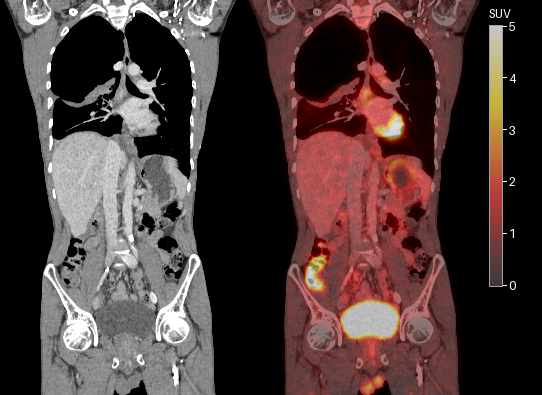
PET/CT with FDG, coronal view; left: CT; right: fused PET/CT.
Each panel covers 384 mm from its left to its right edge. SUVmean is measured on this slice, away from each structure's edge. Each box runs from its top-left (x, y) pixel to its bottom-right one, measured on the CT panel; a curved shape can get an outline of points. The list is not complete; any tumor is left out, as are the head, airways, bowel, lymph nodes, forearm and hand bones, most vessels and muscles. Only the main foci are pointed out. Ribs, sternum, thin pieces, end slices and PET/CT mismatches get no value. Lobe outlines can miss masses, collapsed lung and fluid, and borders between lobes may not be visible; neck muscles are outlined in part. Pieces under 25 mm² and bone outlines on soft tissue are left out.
The plane lies in the middle of the trunk.
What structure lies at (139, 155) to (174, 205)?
Stomach, SUVmean 1.6, above the liver.
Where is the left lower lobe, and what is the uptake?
At (135, 125) to (189, 175); SUVmean 0.5, well below the liver.
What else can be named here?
Vertebrae (parts of two levels): (103, 1) to (107, 3) and (107, 1) to (131, 16) and (111, 17) to (124, 27); SUVmean 1.6
Left iliopsoas: outline (141, 244) (145, 245) (157, 258) (166, 284) (177, 282) (187, 264) (187, 273) (184, 281) (171, 297) (171, 300) (163, 306) (158, 303) (158, 297) (146, 274) (146, 268) (139, 254) and (179, 336) to (193, 354); SUVmean 0.7
Right gluteus minimus: (51, 286) to (62, 325); SUVmean 0.6
Left clavicle: (160, 11) to (167, 16)
Right ribs: (80, 4) to (106, 16) and (60, 27) to (67, 35) and (50, 47) to (54, 53) and (47, 63) to (50, 72) and (47, 82) to (50, 88) and (48, 97) to (51, 108) and (49, 119) to (51, 128) and (50, 136) to (51, 149) and (48, 162) to (51, 171) and (52, 189) to (54, 198)
Right ilium and acetabulum: outline (47, 264) (53, 264) (55, 278) (68, 298) (80, 310) (88, 312) (93, 318) (96, 326) (96, 345) (94, 345) (94, 336) (90, 332) (89, 334) (81, 326) (69, 326) (66, 323) (68, 312) (54, 284) (44, 274); SUVmean 0.9
Spleen: (168, 159) to (185, 198); SUVmean 1.6, above the liver
Left gluteus medius: (193, 269) to (207, 315); SUVmean 0.6
Right iliac vein: (93, 297) to (98, 309)
Left atrium: (118, 99) to (149, 126); SUVmean 1.7, above the liver
Left humerus: (188, 0) to (215, 25); SUVmean 0.4
Right clavicle: (69, 8) to (76, 15)
Pancreas: (141, 191) to (153, 207); SUVmean 1.3, similar to the liver
Myocardium: (141, 114) to (159, 135); peak above SUV 5, the top of the scale
Right humerus: (23, 0) to (50, 24); SUVmean 0.4
Right iliac artery: (97, 266) to (109, 287)
Right lower lobe: (52, 97) to (120, 139) and (85, 67) to (96, 74); SUVmean 0.7, below the liver
Pulmonary artery: (137, 80) to (147, 90); SUVmean 1.2, similar to the liver
Left common iliac artery: (127, 234) to (138, 257)
Right inferior pubic (ischiopubic) ramus: (111, 357) to (118, 367)
Left ilium and acetabulum: outline (191, 254) (195, 254) (198, 257) (199, 265) (190, 277) (185, 291) (182, 302) (184, 315) (172, 317) (163, 326) (160, 326) (160, 338) (158, 340) (155, 337) (155, 319) (160, 309) (174, 300) (185, 281); SUVmean 0.9
Urinary bladder: (115, 330) to (136, 341); peak above SUV 5, the top of the scale
Left pubic bone: (136, 354) to (143, 364)
Liver: (52, 132) to (105, 236) and (119, 151) to (126, 169); SUVmean 1.3
Inferior vena cava: (102, 139) to (120, 243); SUVmean 1.1, below the liver
Left iliac vein: (117, 252) to (135, 266) and (151, 292) to (156, 302); SUVmean 1.0, below the liver
Left femur: (163, 317) to (188, 343); SUVmean 0.4
Aorta: (122, 163) to (134, 235) and (127, 64) to (138, 74); SUVmean 1.3, similar to the liver
Right common iliac vein: (105, 249) to (114, 263)
Right iliopsoas: outline (99, 241) (102, 244) (102, 254) (100, 267) (98, 268) (98, 280) (93, 290) (89, 309) (85, 311) (80, 309) (68, 296) (60, 282) (69, 291) (76, 291) (80, 288) (85, 259) (88, 253) (96, 248) and (61, 351) to (75, 363); SUVmean 0.7
Right upper lobe: (51, 16) to (123, 93) and (63, 96) to (76, 100); SUVmean 0.1, well below the liver
Left upper lobe: (125, 14) to (191, 139); SUVmean 0.2, well below the liver
Right gluteus medius: (41, 286) to (51, 326); SUVmean 0.7
Right middle lobe: (74, 84) to (101, 104) and (56, 92) to (65, 96); SUVmean 0.9, below the liver
Right femur: (63, 324) to (90, 350); SUVmean 0.5
Left gluteus minimus: (186, 280) to (199, 322); SUVmean 0.6
Left ribs: outline (139, 2) (143, 2) (157, 16) (159, 20) (143, 10) (135, 8) (130, 9) and (171, 29) to (178, 37) and (185, 50) to (188, 55) and (190, 61) to (193, 72) and (191, 81) to (195, 88) and (191, 97) to (194, 107) and (189, 116) to (192, 126) and (189, 133) to (192, 147) and (190, 159) to (192, 168) and (186, 183) to (189, 190)
Increased uptake in or close to the urinary bladder lies at (97, 308) to (153, 336); peak above SUV 5, the top of the scale.
Further areas of uptake in the abdomen or pelvis: (97, 301) to (153, 321), (62, 263) to (76, 288) and (72, 259) to (76, 266); brightest of these: peak above SUV 5, the top of the scale.